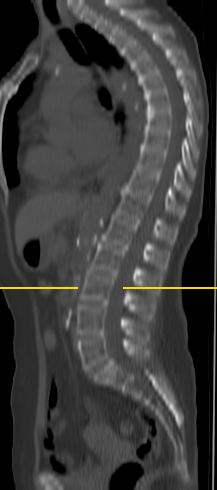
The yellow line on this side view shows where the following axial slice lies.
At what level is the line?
The slice is at L3.
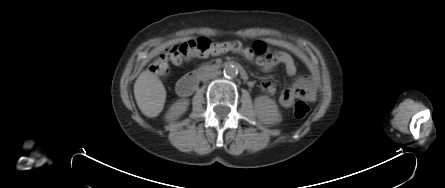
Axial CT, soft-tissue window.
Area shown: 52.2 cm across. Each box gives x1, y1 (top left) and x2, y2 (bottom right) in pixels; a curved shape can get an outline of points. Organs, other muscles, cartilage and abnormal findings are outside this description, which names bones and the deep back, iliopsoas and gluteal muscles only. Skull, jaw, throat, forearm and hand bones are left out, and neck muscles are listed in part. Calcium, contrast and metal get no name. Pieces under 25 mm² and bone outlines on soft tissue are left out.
Part of L2 at x1=210 y1=118 x2=231 y2=146. L3 vertebra: x1=201 y1=80 x2=254 y2=127. Left humerus at x1=410 y1=110 x2=428 y2=136. Left deep back muscles at x1=226 y1=125 x2=264 y2=154. Right deep back muscles: x1=171 y1=125 x2=214 y2=153. Left psoas at x1=241 y1=91 x2=255 y2=116. Right psoas at x1=192 y1=89 x2=202 y2=115.